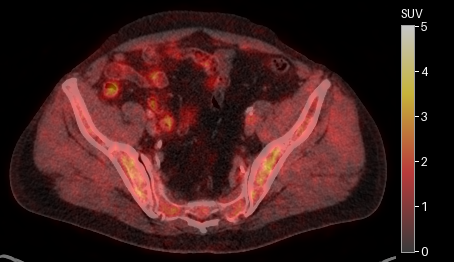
PET/CT with FDG, axial slice; fused image.
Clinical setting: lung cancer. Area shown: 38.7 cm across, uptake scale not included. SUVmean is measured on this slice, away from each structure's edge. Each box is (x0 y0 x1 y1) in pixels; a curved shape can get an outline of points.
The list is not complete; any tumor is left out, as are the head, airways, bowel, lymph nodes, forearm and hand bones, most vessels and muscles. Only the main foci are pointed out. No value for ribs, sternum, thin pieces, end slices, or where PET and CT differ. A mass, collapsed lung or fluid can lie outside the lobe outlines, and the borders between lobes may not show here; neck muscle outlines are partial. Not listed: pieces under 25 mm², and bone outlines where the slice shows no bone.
Pelvic level.
Left iliac artery at (245 108 252 114). Right iliac artery: (147 111 152 117). The left iliac vein is at (244 118 254 134). Right iliac vein: (145 120 157 134). Left gluteus maximus (253 178 351 225): mean SUV 0.8. Right gluteus maximus outline 65,177 80,178 115,192 140,208 154,221 158,230 144,230 106,211 65,199 53,187 56,178: mean SUV 0.8. The left gluteus medius is at (284 103 360 180), mean SUV 1.1. Right gluteus medius, (34 108 120 185), mean SUV 1.0. Left gluteus minimus outline 327,92 335,92 340,97 340,107 320,139 311,147 293,154 296,146 315,128: mean SUV 1.1. Right gluteus minimus, outline 62,97 69,104 73,120 81,133 106,159 85,150 68,133 59,108, mean SUV 1.0. Left iliopsoas muscle, (251 77 318 140), mean SUV 1.1. Right iliopsoas muscle, (84 91 144 142), mean SUV 0.9. The left iliac bone is at outline 324,80 329,81 329,87 321,101 314,128 284,158 257,207 247,214 251,164 268,143 292,127 310,95, mean SUV 1.8. The right iliac bone is at outline 68,78 77,81 92,122 108,137 137,152 149,180 152,211 147,213 139,205 113,161 82,133 73,106 62,90 62,83, mean SUV 1.8. Sacrum, outline 142,157 149,160 163,184 164,194 175,204 202,200 229,203 241,194 242,171 249,169 246,211 239,213 235,222 216,211 217,224 208,225 204,233 181,217 162,219 162,214 155,210 151,178, mean SUV 1.6.